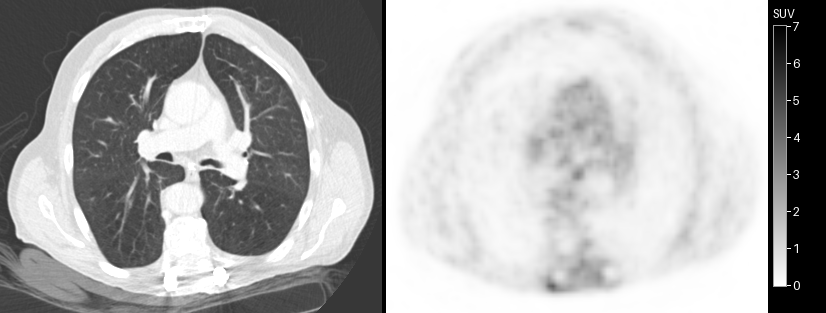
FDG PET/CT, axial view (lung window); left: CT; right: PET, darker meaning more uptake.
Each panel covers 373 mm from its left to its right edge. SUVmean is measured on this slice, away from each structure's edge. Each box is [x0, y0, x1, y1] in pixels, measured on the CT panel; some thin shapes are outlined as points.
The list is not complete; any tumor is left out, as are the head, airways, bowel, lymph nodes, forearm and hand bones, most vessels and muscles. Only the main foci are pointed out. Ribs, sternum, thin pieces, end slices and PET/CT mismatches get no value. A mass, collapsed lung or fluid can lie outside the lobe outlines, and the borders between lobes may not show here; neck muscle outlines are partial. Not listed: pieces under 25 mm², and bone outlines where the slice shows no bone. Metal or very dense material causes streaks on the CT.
The slice passes through the chest.
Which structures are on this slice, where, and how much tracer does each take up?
[{"structure": "left lower lobe", "location": "[199, 170, 304, 255]", "uptake": "SUVmean 0.5"}, {"structure": "right lower lobe", "location": "[74, 161, 184, 267]", "uptake": "SUVmean 0.4"}, {"structure": "left upper lobe", "location": "[202, 34, 310, 198]", "uptake": "SUVmean 0.5"}, {"structure": "right upper lobe", "location": "[73, 31, 201, 184]", "uptake": "SUVmean 0.4"}, {"structure": "aorta", "location": "[165, 82, 209, 123] and [166, 184, 202, 212]", "uptake": "SUVmean 1.8"}, {"structure": "pulmonary artery", "location": "outline 213,99 219,101 224,110 227,143 246,162 244,175 239,178 227,172 210,140 179,150 154,149 150,144 157,134 198,121", "uptake": "SUVmean 1.9"}, {"structure": "left scapula", "location": "outline 336,199 343,202 344,211 327,225 318,246 308,256 302,257 317,243 320,233 331,215"}, {"structure": "right scapula", "location": "outline 41,196 44,196 51,204 55,220 60,228 80,241 83,244 81,246 69,240 57,225 43,214 39,205"}, {"structure": "sternum", "location": "[172, 16, 209, 31]"}, {"structure": "vertebrae (parts of two levels)", "location": "[165, 216, 202, 253] and [193, 219, 208, 258] and [170, 220, 191, 248] and [168, 247, 188, 259] and [171, 253, 210, 277] and [181, 268, 204, 274]"}, {"structure": "right ribs", "location": "[110, 39, 130, 55] and [73, 73, 89, 101] and [65, 145, 72, 172] and [74, 208, 89, 240] and [100, 264, 127, 277]"}, {"structure": "left ribs", "location": "[254, 48, 290, 83] and [302, 102, 312, 127] and [310, 151, 319, 173] and [299, 201, 310, 229] and [267, 241, 292, 261] and [224, 258, 232, 263]"}]